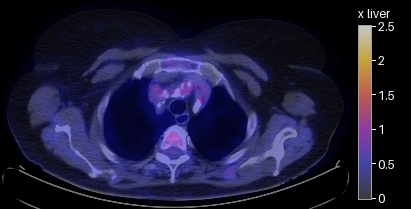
[18F]FDG PET/CT, transverse slice; fused image.
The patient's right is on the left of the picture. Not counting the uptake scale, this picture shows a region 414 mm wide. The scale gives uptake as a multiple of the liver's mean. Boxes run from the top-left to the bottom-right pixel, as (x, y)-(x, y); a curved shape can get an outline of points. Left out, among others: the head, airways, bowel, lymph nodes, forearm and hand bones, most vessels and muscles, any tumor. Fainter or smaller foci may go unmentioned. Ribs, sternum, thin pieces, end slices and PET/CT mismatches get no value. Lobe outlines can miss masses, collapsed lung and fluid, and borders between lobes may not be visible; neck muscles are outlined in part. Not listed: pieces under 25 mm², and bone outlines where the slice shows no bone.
Thoracic level.
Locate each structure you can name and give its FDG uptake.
Anatomy and uptake:
- Left upper lobe: (188, 88)-(245, 159); mean uptake 0.2 times the liver's
- Right upper lobe: (105, 80)-(172, 159); mean uptake 0.2 times the liver's
- Left deep back muscles: (178, 162)-(201, 177); mean uptake 0.3 times the liver's
- Right deep back muscles: (142, 163)-(168, 179); mean uptake 0.4 times the liver's
- Left scapula: outline (288, 126) (297, 133) (284, 140) (284, 155) (276, 174) (276, 161) (272, 156) (243, 165) (267, 150) (276, 135); mean uptake 0.3 times the liver's
- Right scapula: outline (57, 125) (69, 126) (73, 146) (92, 165) (101, 170) (112, 169) (114, 174) (98, 173) (92, 176) (88, 163) (73, 150) (69, 144) (68, 134) (56, 130)
- Sternum: (157, 57)-(201, 73)
- Vertebrae (parts of two levels): (161, 128)-(185, 150) and outline (158, 156) (166, 157) (170, 160) (177, 160) (181, 156) (187, 156) (188, 158) (176, 166) (173, 172) (173, 182) (171, 182) (171, 170) (166, 163) (157, 158) and (147, 164)-(153, 167)
- Right ribs: (98, 94)-(108, 122) and (101, 145)-(116, 162)
- Left ribs: (216, 77)-(232, 96) and (247, 114)-(255, 137) and (187, 137)-(192, 146) and (225, 149)-(244, 162)